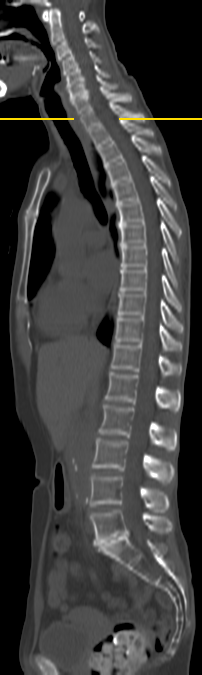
The yellow line on this side view shows where the following axial slice lies.
The slice is at T1.
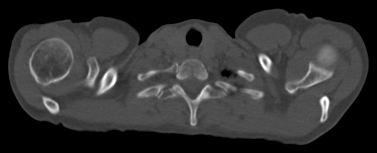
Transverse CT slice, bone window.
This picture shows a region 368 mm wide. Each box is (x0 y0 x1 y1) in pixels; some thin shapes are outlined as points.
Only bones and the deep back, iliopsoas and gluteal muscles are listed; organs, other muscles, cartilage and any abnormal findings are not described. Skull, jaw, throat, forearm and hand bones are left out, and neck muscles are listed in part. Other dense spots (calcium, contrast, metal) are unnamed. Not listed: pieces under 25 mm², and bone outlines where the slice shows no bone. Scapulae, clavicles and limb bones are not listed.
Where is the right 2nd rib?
At (138 85 166 96).
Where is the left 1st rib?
At (236 70 254 80).
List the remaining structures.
T1 vertebra: (176 59 207 79) and (182 96 200 125)
Left 2nd rib: (241 88 263 99) and (213 81 235 91)
Right deep back muscles: (160 98 186 120)
Right 1st rib: (138 71 157 80)
Left deep back muscles: (200 100 226 122)
Part of T2: (196 85 224 99) and (158 85 186 99)